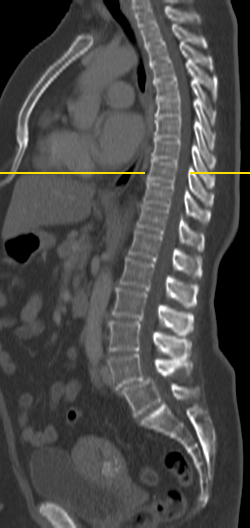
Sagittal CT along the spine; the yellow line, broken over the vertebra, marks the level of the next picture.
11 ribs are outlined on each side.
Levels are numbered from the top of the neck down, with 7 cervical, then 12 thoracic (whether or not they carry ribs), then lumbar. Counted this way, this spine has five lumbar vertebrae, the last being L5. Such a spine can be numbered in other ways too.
Level: T9.
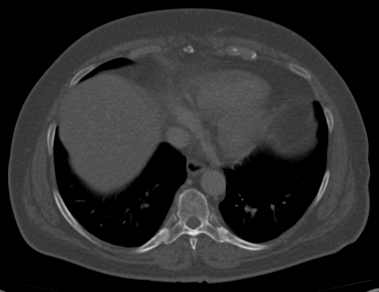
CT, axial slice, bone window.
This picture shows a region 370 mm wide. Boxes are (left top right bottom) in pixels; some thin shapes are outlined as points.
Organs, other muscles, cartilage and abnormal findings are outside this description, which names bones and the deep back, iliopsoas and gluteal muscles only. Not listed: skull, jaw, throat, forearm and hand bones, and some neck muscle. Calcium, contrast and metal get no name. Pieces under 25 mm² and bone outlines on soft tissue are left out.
Part of T8: (190 237 197 248). T9 vertebra: (164 189 222 244). The left 6th rib is at (289 64 310 79). Left 7th rib at (325 107 333 131). The left 8th rib is at (314 172 328 205). Left 9th rib at outline 212,214 217,223 234,237 265,247 249,250 225,241 210,220. Right 6th rib at (69 66 93 86). Right 7th rib at (48 124 54 154). Right 8th rib: outline 54,191 61,197 65,208 79,224 79,227 99,245 72,227 58,208. Right 9th rib at outline 173,215 175,221 170,225 169,230 158,245 148,250 135,251 153,238. The left deep back muscles are at (199 237 238 262). Right deep back muscles: (151 238 188 263).